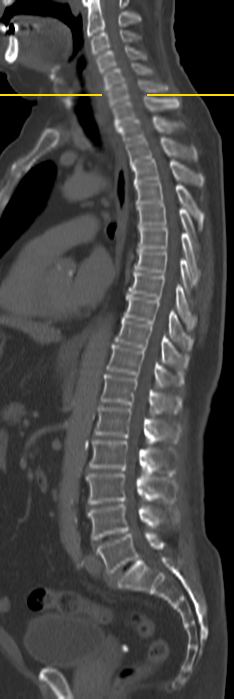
Sagittal CT along the spine; the yellow line, broken over the vertebra, marks the level of the next picture.
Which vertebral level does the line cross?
The line crosses the C6 vertebral body.
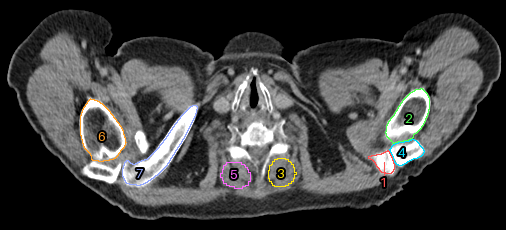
Axial CT, soft-tissue window.
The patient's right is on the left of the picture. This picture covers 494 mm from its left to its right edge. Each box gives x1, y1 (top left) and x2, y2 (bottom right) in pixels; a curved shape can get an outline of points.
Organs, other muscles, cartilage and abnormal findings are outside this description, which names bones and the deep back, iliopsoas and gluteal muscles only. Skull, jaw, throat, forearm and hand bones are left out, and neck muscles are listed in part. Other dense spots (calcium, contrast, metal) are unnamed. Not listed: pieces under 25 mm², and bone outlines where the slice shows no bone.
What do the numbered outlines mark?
1: left clavicle
2: left humerus
3: left deep back muscles (part)
4: left scapula
5: right deep back muscles (part)
6: right humerus
7: right clavicle
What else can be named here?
C6 vertebra: x1=229 y1=121 x2=285 y2=144 and x1=232 y1=155 x2=248 y2=158 and x1=262 y1=159 x2=268 y2=174
Part of C7: x1=229 y1=147 x2=247 y2=154 and x1=271 y1=144 x2=287 y2=151
Right scapula: x1=84 y1=159 x2=124 y2=183 and x1=135 y1=132 x2=151 y2=159